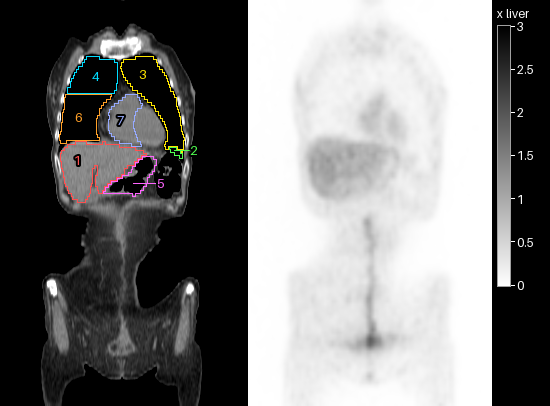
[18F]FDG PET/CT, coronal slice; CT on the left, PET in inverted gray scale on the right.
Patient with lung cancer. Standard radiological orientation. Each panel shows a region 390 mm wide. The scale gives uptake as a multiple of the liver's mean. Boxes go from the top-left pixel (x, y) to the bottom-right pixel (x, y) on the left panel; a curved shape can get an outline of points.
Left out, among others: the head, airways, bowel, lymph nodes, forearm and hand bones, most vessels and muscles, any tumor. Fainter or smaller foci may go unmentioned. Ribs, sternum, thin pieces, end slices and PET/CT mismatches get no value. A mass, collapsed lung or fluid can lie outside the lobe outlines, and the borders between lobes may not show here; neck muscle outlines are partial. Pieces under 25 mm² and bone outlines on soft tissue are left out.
The plane lies in the front part of the trunk.
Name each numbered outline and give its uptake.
1: liver, here 0.9 times the whole liver's mean
2: left lower lobe
3: left upper lobe, mean uptake 0.1 times the liver's
4: right upper lobe, mean uptake 0.2 times the liver's
5: stomach, mean uptake 0.5 times the liver's
6: right middle lobe, mean uptake 0.2 times the liver's
7: right ventricle, mean uptake 0.6 times the liver's
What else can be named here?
Myocardium: outline (142, 106) (154, 109) (165, 128) (165, 140) (162, 141) (160, 146) (144, 146) (138, 140) (134, 122) (136, 112)
Left ventricle: (140, 112) to (161, 143); mean uptake 0.5 times the liver's
Left ilium: (187, 284) to (192, 293)
Right ilium: (47, 281) to (56, 296)
Sternum: (103, 37) to (136, 58)
Right ribs: (79, 56) to (83, 61) and (67, 78) to (69, 83) and (61, 94) to (63, 102) and (57, 112) to (60, 121) and (55, 131) to (58, 140) and (55, 156) to (60, 171)
Left ribs: (158, 59) to (161, 65) and (170, 81) to (172, 86) and (177, 97) to (180, 105) and (182, 116) to (184, 124) and (185, 134) to (188, 146) and (183, 162) to (188, 174)